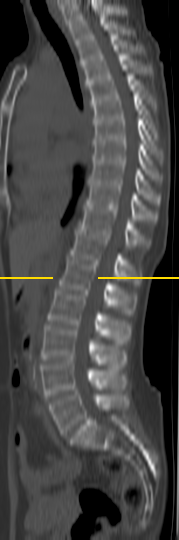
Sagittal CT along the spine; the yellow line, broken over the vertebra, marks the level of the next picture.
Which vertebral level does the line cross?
The line runs through the body of L1.
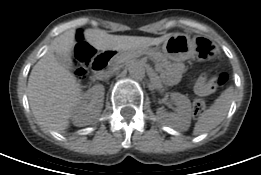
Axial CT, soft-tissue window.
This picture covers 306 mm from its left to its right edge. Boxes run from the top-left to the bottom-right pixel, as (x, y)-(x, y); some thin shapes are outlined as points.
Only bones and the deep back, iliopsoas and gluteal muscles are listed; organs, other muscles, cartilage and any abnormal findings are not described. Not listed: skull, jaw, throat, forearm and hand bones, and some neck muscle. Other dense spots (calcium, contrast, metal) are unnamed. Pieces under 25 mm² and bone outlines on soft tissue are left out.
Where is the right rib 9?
At (23, 64)-(29, 75).
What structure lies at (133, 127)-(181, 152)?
Left paraspinal muscles.
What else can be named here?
Right rib 12: (78, 128)-(92, 134)
Left rib 8: (223, 47)-(232, 57)
Left rib 12: (163, 127)-(178, 134)
Left rib 11: (193, 134)-(206, 141)
Right rib 11: (51, 132)-(63, 139)
Left rib 10: (228, 102)-(235, 116)
Part of T12: (117, 122)-(138, 147)
Left rib 9: (235, 75)-(240, 85)
Right paraspinal muscles: (72, 129)-(121, 153)
Right rib 10: (23, 96)-(27, 109)
L1: (107, 79)-(143, 131)
Right rib 8: (37, 46)-(46, 56)